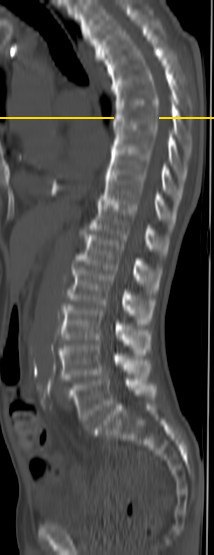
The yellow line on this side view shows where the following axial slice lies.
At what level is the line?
The line crosses the T8 vertebral body.
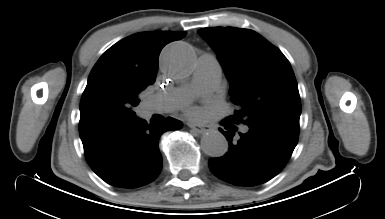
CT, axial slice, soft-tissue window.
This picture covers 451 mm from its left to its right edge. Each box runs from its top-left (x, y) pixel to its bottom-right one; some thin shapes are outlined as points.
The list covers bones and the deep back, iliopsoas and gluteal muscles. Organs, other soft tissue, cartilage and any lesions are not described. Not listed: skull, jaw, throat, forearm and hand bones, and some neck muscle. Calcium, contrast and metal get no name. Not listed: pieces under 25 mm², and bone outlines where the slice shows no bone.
| Structure | Location |
|---|---|
| T8 | (163, 132) to (199, 174) and (166, 178) to (202, 188) |
| left rib 3 | (243, 21) to (256, 29) |
| left rib 4 | (280, 48) to (293, 63) |
| left rib 5 | (298, 84) to (305, 98) |
| left rib 6 | (299, 115) to (306, 129) |
| left rib 7 | (291, 145) to (301, 159) |
| left rib 8 | (258, 174) to (283, 193) |
| right rib 4 | (99, 39) to (118, 54) |
| right rib 5 | (77, 81) to (86, 94) |
| right rib 6 | (72, 110) to (79, 124) |
| right rib 7 | (75, 140) to (83, 157) |
| right rib 8 | (90, 173) to (116, 195) |
| sternum | (181, 17) to (209, 29) |
| left humerus | (340, 92) to (356, 112) |
| right humerus | (31, 81) to (48, 103) |
| left paraspinal muscles | (191, 188) to (223, 199) |
| right paraspinal muscles | (150, 187) to (181, 200) |